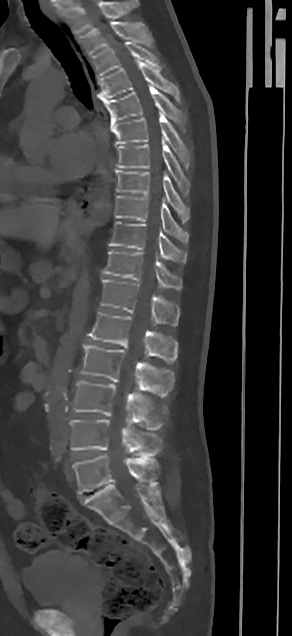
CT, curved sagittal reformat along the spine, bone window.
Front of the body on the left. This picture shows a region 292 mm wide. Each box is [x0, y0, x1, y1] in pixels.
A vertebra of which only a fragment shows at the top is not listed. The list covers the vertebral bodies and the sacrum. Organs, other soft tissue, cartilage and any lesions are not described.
[{"structure": "C7", "location": "[58, 0, 71, 12] (cut by the top edge)"}, {"structure": "T1", "location": "[69, 8, 89, 30]"}, {"structure": "T2", "location": "[81, 28, 103, 49]"}, {"structure": "T3", "location": "[94, 48, 119, 70]"}, {"structure": "T4", "location": "[101, 68, 130, 95]"}, {"structure": "T5", "location": "[105, 92, 142, 118]"}, {"structure": "T6", "location": "[112, 118, 147, 141]"}, {"structure": "T7", "location": "[118, 145, 149, 165]"}, {"structure": "T8", "location": "[117, 170, 149, 191]"}, {"structure": "T9", "location": "[115, 194, 147, 217]"}, {"structure": "T10", "location": "[112, 222, 146, 247]"}, {"structure": "T11", "location": "[108, 250, 143, 277]"}, {"structure": "T12", "location": "[102, 278, 139, 308]"}, {"structure": "L1", "location": "[92, 314, 131, 343]"}, {"structure": "L2", "location": "[82, 344, 122, 379]"}, {"structure": "L3", "location": "[74, 380, 114, 412]"}, {"structure": "L4", "location": "[72, 418, 108, 447]"}, {"structure": "L5", "location": "[74, 454, 110, 491]"}, {"structure": "sacrum and coccyx", "location": "[82, 478, 191, 621]"}]